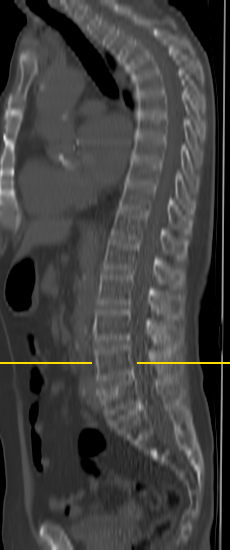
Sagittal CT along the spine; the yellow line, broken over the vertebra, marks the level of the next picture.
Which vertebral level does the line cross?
The slice is at L4.
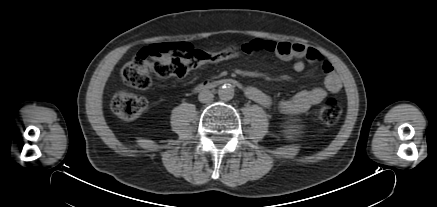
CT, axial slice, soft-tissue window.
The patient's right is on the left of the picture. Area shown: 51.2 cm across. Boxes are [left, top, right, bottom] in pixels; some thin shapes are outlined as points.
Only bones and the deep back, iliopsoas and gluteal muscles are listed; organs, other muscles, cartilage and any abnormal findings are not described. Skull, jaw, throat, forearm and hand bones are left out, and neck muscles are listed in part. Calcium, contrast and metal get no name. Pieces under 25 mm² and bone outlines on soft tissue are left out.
| Structure | Location |
|---|---|
| L4 vertebra | outline 215,103 234,109 239,118 243,139 254,144 256,148 237,142 231,151 223,153 218,176 213,178 215,157 211,151 203,148 204,140 198,135 198,129 203,111 |
| left deep back muscles | [223, 151, 270, 184] |
| right deep back muscles | [163, 150, 211, 182] |
| left psoas | [243, 106, 266, 141] |
| right psoas | [171, 103, 196, 138] |